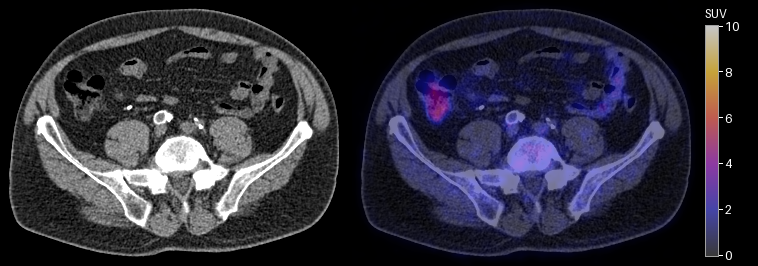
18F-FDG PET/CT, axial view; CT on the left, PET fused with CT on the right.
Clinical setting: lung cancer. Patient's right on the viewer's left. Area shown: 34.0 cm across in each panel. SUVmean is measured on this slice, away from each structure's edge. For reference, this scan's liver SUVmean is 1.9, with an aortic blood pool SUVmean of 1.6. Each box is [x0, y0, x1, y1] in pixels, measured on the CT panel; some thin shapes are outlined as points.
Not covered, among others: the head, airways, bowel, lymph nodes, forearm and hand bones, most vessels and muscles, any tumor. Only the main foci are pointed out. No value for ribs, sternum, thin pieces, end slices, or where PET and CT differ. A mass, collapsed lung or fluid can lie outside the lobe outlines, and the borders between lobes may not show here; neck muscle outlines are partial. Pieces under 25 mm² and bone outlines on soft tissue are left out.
Pelvis.
Structures:
- Left iliac artery: [194, 119, 204, 127]
- Right iliac artery: [153, 110, 170, 124]
- Left iliac vein: [181, 122, 196, 133]
- Right common iliac vein: [153, 124, 166, 136]
- Left paraspinal muscles: [190, 196, 213, 232]; mean SUV 0.6
- Right paraspinal muscles: [151, 196, 178, 233]; mean SUV 0.5
- Right gluteus maximus: [76, 205, 124, 227]; mean SUV 0.9
- Left gluteus medius: outline 301,145 304,147 303,158 289,180 257,203 244,203 245,191; mean SUV 0.9
- Right gluteus medius: outline 39,139 43,139 77,173 113,194 118,207 115,210 102,209 54,183 40,160; mean SUV 1.0
- Left psoas muscle: [210, 117, 249, 156]; mean SUV 0.9
- Left iliacus muscle: [242, 156, 260, 166]
- Right psoas muscle: [107, 122, 147, 161]; mean SUV 0.8
- Right iliacus muscle: [71, 147, 116, 169]; mean SUV 0.6
- Left iliac bone: outline 301,121 309,125 310,136 283,160 251,181 236,202 236,210 228,213 224,220 219,217 216,204 227,192 236,171 275,156; mean SUV 1.5
- Right iliac bone: outline 45,114 52,117 64,146 82,164 101,173 121,171 121,178 129,189 150,205 144,226 131,221 125,215 121,201 106,186 71,163 37,130 37,121; mean SUV 1.4
- Sacrum: [122, 165, 176, 189] and [196, 167, 229, 186]; mean SUV 1.4
- Vertebra: [154, 136, 209, 169] and [196, 182, 207, 189] and [153, 188, 164, 193]; mean SUV 2.4
There is increased uptake outside the named organs at [80, 89, 92, 117] (SUV up to 4.7 here).